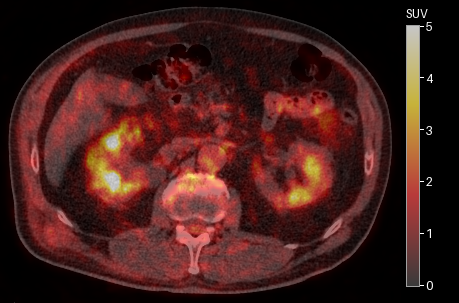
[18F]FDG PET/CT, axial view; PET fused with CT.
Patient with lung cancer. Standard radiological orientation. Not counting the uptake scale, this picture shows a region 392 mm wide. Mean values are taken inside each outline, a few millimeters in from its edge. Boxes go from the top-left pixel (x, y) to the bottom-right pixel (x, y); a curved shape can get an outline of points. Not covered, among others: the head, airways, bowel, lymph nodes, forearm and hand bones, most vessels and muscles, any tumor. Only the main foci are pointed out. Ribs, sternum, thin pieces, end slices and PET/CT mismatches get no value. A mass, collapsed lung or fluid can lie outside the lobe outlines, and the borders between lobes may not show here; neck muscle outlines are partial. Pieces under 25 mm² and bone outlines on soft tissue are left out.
The slice passes through the abdomen.
| Structure | Location | Uptake |
|---|---|---|
| gallbladder | (93, 73) to (138, 103) | SUVmean 1.1 |
| left kidney | (254, 139) to (332, 208) | SUVmean 2.2 |
| right kidney | (93, 133) to (144, 203) | SUVmean 2.9 |
| liver | (44, 70) to (106, 184) | SUVmean 1.0 |
| pancreas | (194, 96) to (212, 120) | SUVmean 1.2 |
| aorta | (197, 144) to (226, 171) | SUVmean 1.9 |
| inferior vena cava | (171, 136) to (192, 148) | - |
| left deep back muscles | (202, 241) to (281, 278) | SUVmean 0.8 |
| right deep back muscles | (113, 239) to (187, 275) | SUVmean 0.8 |
| left psoas | (227, 192) to (238, 226) | - |
| right psoas | (153, 193) to (164, 226) | - |
| vertebrae (parts of two levels) | (164, 175) to (227, 200) and (213, 213) to (223, 221) and (176, 226) to (183, 238) and (207, 227) to (213, 232) and (181, 232) to (209, 272) | SUVmean 2.0 |
| right ribs | (31, 144) to (38, 171) and (57, 210) to (70, 225) | - |
| left ribs | (365, 153) to (372, 174) and (324, 218) to (341, 237) and (285, 244) to (297, 248) | - |
On PET there is increased uptake at (103, 172) to (119, 191) and (105, 134) to (118, 149), in or next to the right kidney (highest among them: peak above SUV 5, the top of the scale).